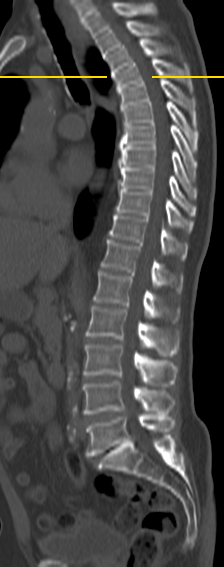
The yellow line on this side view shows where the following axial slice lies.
The line crosses the T4 vertebral body.
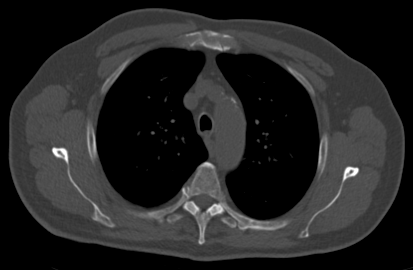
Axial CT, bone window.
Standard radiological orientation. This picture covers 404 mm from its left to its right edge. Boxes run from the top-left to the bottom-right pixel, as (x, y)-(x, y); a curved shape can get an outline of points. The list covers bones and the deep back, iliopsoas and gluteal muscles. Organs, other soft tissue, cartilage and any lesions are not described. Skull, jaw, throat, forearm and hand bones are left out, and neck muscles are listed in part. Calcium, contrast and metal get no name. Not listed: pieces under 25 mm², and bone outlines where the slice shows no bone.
[{"structure": "T4 vertebra", "location": "(189, 163)-(220, 197) and outline (186, 203) (198, 209) (201, 214) (205, 212) (209, 215) (213, 209) (223, 209) (221, 213) (213, 214) (209, 218) (203, 231) (205, 241) (201, 244) (198, 242) (198, 222) (184, 208)"}, {"structure": "part of T5", "location": "(222, 217)-(235, 227) and (167, 214)-(180, 221) and (206, 203)-(220, 211) and (187, 202)-(198, 208)"}, {"structure": "left 3rd rib", "location": "(287, 68)-(314, 96)"}, {"structure": "left 4th rib", "location": "(318, 135)-(326, 179)"}, {"structure": "left 5th rib", "location": "outline (224, 199) (232, 210) (246, 218) (258, 222) (286, 220) (288, 222) (277, 228) (241, 228) (225, 209)"}, {"structure": "right 3rd rib", "location": "(101, 60)-(128, 93)"}, {"structure": "right 4th rib", "location": "(87, 123)-(95, 162)"}, {"structure": "right 5th rib", "location": "(139, 187)-(187, 220)"}, {"structure": "sternum", "location": "(191, 31)-(230, 50)"}, {"structure": "left scapula", "location": "outline (347, 166) (356, 167) (358, 172) (344, 181) (336, 199) (313, 218) (308, 226) (308, 234) (301, 236) (301, 232) (311, 217) (336, 195)"}, {"structure": "right scapula", "location": "outline (53, 147) (67, 150) (72, 179) (110, 218) (112, 225) (92, 217) (93, 206) (71, 182) (66, 163) (53, 154)"}, {"structure": "left deep back muscles", "location": "(207, 220)-(238, 239)"}, {"structure": "right deep back muscles", "location": "(164, 217)-(195, 237)"}]